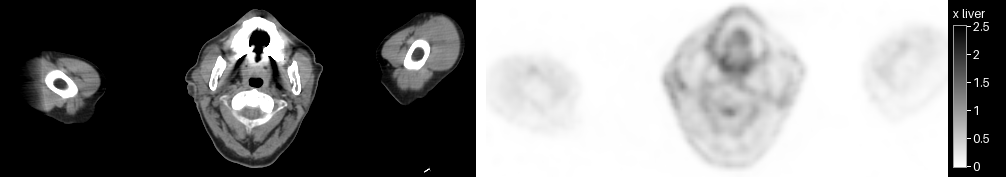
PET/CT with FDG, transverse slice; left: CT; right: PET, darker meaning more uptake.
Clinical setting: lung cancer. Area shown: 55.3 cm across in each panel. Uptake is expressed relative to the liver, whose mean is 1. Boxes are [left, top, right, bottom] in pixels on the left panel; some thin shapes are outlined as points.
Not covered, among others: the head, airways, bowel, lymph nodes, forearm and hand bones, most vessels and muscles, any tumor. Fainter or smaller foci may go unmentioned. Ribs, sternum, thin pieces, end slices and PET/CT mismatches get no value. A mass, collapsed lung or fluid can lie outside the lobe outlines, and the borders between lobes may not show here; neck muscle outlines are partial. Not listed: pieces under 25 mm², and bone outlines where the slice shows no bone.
Level of the upper cervical spine.
Left humerus at [404, 39, 429, 69]. Right humerus at [46, 70, 77, 97]. Cervical vertebrae (parts of two levels) at [232, 90, 273, 112] and [246, 95, 258, 106] and [279, 101, 286, 108] and [256, 117, 269, 124].
A focus of increased uptake lies at the level of the upper neck, near the midline, in front of the spine, at [244, 58, 257, 70]; peak uptake 1.6 times the liver's mean. Focal uptake at the level of the upper neck, left of the midline, in front of the spine, at [262, 65, 270, 71]: peak uptake 1.5 times the liver's mean.